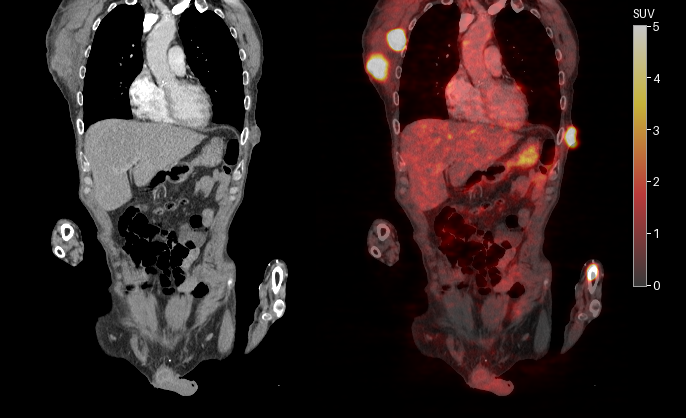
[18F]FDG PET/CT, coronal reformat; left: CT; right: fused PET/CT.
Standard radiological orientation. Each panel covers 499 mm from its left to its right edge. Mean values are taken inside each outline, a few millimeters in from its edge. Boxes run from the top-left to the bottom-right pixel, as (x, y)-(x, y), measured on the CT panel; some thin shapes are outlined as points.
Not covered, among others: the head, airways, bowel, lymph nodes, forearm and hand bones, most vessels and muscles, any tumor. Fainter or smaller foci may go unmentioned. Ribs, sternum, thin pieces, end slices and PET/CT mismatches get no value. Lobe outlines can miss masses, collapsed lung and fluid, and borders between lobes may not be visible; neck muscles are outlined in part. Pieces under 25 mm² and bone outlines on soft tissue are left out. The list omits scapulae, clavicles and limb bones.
The plane lies in the front part of the trunk.
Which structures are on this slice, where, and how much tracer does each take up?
Structures:
- Liver: (84, 118)-(204, 210); SUVmean 1.4
- Left lower lobe: (232, 122)-(242, 130)
- Right middle lobe: (82, 70)-(139, 125); SUVmean 0.3, well below the liver
- Left upper lobe: (179, 4)-(243, 123); SUVmean 0.2, well below the liver
- Right upper lobe: (85, 3)-(142, 73); SUVmean 0.3, well below the liver
- Stomach: outline (213, 138) (218, 138) (223, 143) (222, 154) (217, 164) (213, 166) (194, 165) (189, 174) (181, 181) (163, 180) (157, 183) (157, 179) (153, 177) (157, 171) (176, 162) (193, 160) (204, 152) (205, 146); SUVmean 1.6, similar to the liver
- Myocardium: outline (176, 79) (195, 81) (201, 84) (208, 94) (211, 103) (211, 115) (203, 127) (183, 125) (169, 115) (165, 90) (172, 94) (176, 109) (185, 121) (196, 124) (203, 121) (206, 115) (204, 96) (196, 88) (181, 86); SUVmean 1.3, similar to the liver
- Right atrium: (127, 69)-(159, 116); SUVmean 1.4, similar to the liver
- Left ventricle: (166, 81)-(205, 123); SUVmean 1.3, similar to the liver
- Right ventricle: (146, 88)-(174, 124); SUVmean 1.2, similar to the liver
- Aorta: (146, 19)-(175, 84); SUVmean 1.4, similar to the liver
- Portal and splenic vein: (132, 158)-(139, 163)
- Pulmonary artery: (168, 45)-(184, 73); SUVmean 1.4, similar to the liver
- Left hip bone: (228, 278)-(231, 285)
- Right ribs: (124, 0)-(135, 3) and (108, 3)-(115, 10) and (93, 18)-(99, 29) and (84, 45)-(90, 55) and (80, 66)-(84, 77) and (77, 92)-(81, 104) and (77, 118)-(82, 132) and (80, 152)-(87, 170)
- Left ribs: (195, 0)-(206, 11) and (214, 8)-(223, 17) and (230, 27)-(236, 37) and (239, 49)-(245, 59) and (243, 71)-(248, 83) and (244, 96)-(248, 108) and (241, 126)-(248, 144) and (235, 160)-(242, 174)
A focus of increased uptake lies in the chest, right of the midline, next to a right rib, at (70, 28)-(90, 50); peak above SUV 5, the top of the scale. Focal uptake in the chest, right of the midline, at (50, 54)-(72, 80): peak above SUV 5, the top of the scale. A focus of increased uptake lies in the lower chest or upper abdomen, left of the midline, next to a left rib, at (249, 128)-(258, 145); peak above SUV 5, the top of the scale.
There is also increased uptake at (271, 265)-(279, 279) (peak above SUV 5, the top of the scale), outside the named organs.